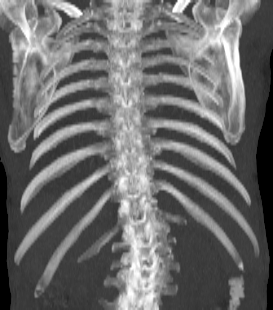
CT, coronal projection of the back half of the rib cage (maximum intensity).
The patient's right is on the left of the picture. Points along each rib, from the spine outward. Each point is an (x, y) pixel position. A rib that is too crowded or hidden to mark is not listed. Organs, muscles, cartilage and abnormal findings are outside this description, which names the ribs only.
Right 3rd rib: (96, 27) (75, 31) (54, 48)
Right 4th rib: (95, 45) (74, 48) (54, 62)
Right 5th rib: (95, 65) (75, 66) (54, 79)
Right 6th rib: (96, 83) (75, 86) (55, 96)
Right 7th rib: (97, 103) (76, 106) (56, 115)
Right 8th rib: (99, 127) (78, 129) (58, 137)
Right 9th rib: (100, 149) (80, 155) (60, 166)
Right 10th rib: (102, 171) (83, 185) (65, 199)
Right 11th rib: (106, 195) (89, 216) (73, 235)
Right 12th rib: (114, 231) (96, 246)
Left 1st rib: (177, 11)
Left 3rd rib: (154, 26) (175, 26)
Left 4th rib: (154, 45) (174, 43) (195, 49)
Left 5th rib: (154, 59) (174, 60) (196, 67)
Left 6th rib: (154, 79) (175, 79) (196, 85)
Left 7th rib: (155, 99) (176, 101) (198, 109)
Left 8th rib: (157, 123) (178, 125) (199, 133)
Left 9th rib: (158, 145) (179, 147) (201, 159)
Left 10th rib: (160, 164) (182, 174) (205, 188)
Left 11th rib: (162, 185) (187, 203) (212, 224)
Left 12th rib: (168, 215)